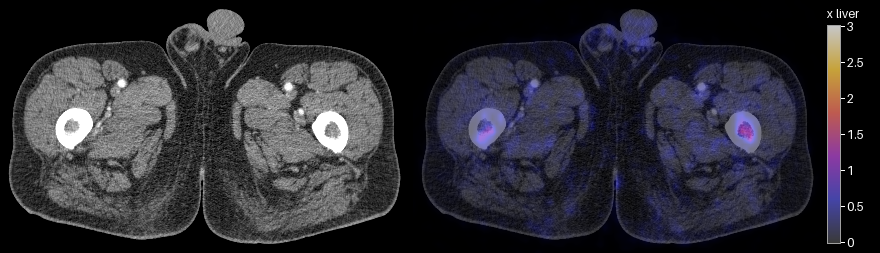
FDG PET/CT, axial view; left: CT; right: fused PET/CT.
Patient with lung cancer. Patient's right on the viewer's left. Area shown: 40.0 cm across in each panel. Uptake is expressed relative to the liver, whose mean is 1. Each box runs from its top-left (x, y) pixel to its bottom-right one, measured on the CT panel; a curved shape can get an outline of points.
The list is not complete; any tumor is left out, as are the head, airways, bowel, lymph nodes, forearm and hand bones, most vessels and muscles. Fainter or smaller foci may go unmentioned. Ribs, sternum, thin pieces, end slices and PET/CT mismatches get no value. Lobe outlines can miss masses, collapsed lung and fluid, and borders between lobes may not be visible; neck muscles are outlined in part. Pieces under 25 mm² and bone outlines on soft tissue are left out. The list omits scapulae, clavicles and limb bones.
Upper thighs.
The left gluteus maximus is at (270, 165) to (355, 224), mean uptake 0.1 times the liver's. Right gluteus maximus (47, 168) to (124, 214): mean uptake 0.1 times the liver's.